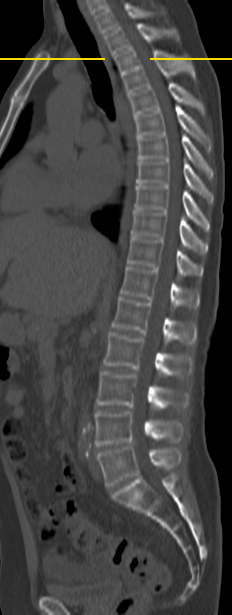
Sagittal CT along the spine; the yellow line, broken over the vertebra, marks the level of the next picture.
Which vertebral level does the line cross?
The line runs through the body of T3.
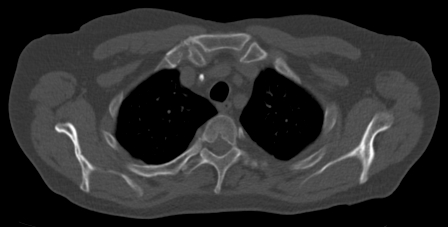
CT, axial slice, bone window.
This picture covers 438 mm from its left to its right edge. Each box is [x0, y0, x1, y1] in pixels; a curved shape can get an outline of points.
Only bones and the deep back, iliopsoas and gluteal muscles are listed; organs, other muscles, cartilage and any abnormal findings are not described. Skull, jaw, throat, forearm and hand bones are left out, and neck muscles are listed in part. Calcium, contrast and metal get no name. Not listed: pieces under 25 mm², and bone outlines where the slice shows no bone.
Anatomy:
T3 vertebra: outline 216,115 231,118 235,126 235,145 251,160 246,162 242,156 236,157 223,174 217,193 218,171 210,164 209,157 226,154 232,144 222,137 212,142 203,139 207,123
Part of T4: [183, 148, 212, 173] and [247, 161, 255, 165]
Left 1st rib: [275, 58, 300, 83]
Left 2nd rib: [323, 108, 334, 131]
Left 3rd rib: [292, 149, 325, 168] and [238, 129, 242, 138]
Right 1st rib: [155, 49, 178, 70]
Right 2nd rib: [109, 94, 121, 117]
Right 3rd rib: [104, 131, 117, 150]
Right 4th rib: outline 199,137 202,145 198,152 177,173 144,176 127,167 168,163 192,147
Sternum: [191, 33, 251, 51]
Left clavicle: [240, 42, 268, 62]
Right clavicle: [185, 47, 204, 64]
Left scapula: outline 379,112 389,113 392,123 373,139 374,159 363,182 359,182 361,164 353,157 337,161 318,172 353,148
Right scapula: outline 67,121 76,129 82,152 95,166 101,166 102,174 109,168 120,166 135,187 123,181 116,172 108,177 92,173 86,179 89,192 83,190 82,170 72,142 55,130 58,123
Left deep back muscles: [227, 165, 257, 188]
Right deep back muscles: [181, 166, 214, 188]